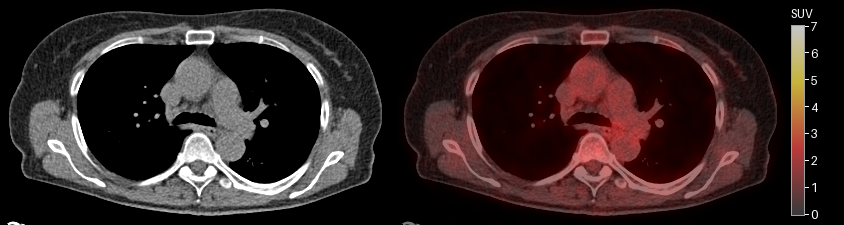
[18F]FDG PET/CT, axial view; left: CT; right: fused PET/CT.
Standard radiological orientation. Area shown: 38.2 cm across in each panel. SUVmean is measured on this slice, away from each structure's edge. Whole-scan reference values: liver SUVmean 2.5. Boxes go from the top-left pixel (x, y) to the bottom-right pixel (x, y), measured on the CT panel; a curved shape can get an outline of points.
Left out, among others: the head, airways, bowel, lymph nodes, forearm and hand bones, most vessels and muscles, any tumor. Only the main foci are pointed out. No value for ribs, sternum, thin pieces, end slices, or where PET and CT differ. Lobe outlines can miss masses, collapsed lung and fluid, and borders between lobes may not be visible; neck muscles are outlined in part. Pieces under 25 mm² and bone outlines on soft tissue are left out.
The slice passes through the chest.
| Structure | Location | Uptake |
|---|---|---|
| left lower lobe | (230, 140) to (300, 182) | SUVmean 0.8, well below the liver |
| right lower lobe | outline (184, 134) (174, 159) (163, 170) (159, 170) (148, 178) (143, 178) | - |
| left upper lobe | (210, 43) to (320, 164) | SUVmean 0.5, well below the liver |
| right upper lobe | (78, 45) to (192, 179) | SUVmean 0.5, well below the liver |
| aorta | (175, 58) to (211, 96) and (215, 132) to (245, 161) | SUVmean 1.7, below the liver |
| pulmonary artery | (212, 77) to (251, 136) | SUVmean 1.7, below the liver |
| left deep back muscles | (204, 183) to (237, 202) | SUVmean 1.1 |
| right deep back muscles | (159, 182) to (194, 201) | SUVmean 1.1 |
| left scapula | outline (334, 151) (342, 152) (341, 157) (336, 162) (326, 166) (311, 187) (291, 197) (290, 195) (293, 192) (303, 190) (312, 182) (329, 154) | - |
| right scapula | outline (53, 139) (61, 142) (72, 164) (79, 172) (86, 177) (101, 181) (104, 185) (101, 186) (79, 174) (64, 154) (54, 151) (49, 146) (48, 141) | - |
| sternum | (185, 31) to (213, 44) | - |
| vertebrae (parts of two levels) | (183, 134) to (215, 162) and (181, 166) to (189, 171) and (206, 166) to (215, 174) and (179, 171) to (214, 194) and (221, 179) to (229, 187) | SUVmean 2.0 |
| right ribs | (102, 35) to (143, 53) and (72, 72) to (83, 94) and (73, 117) to (95, 165) and (144, 157) to (182, 184) | - |
| left ribs | (259, 37) to (289, 51) and (307, 65) to (322, 85) and (321, 103) to (328, 128) and outline (218, 156) (236, 174) (259, 185) (280, 182) (306, 167) (288, 187) (271, 194) (259, 193) (235, 186) (215, 165) | - |